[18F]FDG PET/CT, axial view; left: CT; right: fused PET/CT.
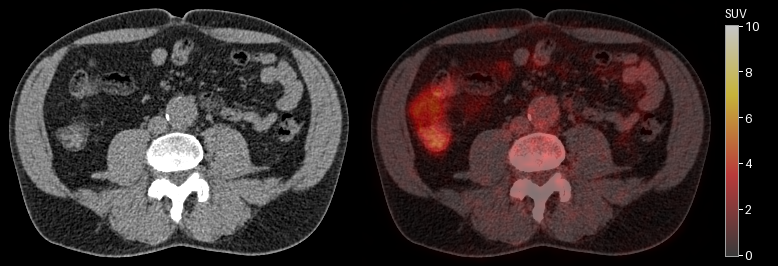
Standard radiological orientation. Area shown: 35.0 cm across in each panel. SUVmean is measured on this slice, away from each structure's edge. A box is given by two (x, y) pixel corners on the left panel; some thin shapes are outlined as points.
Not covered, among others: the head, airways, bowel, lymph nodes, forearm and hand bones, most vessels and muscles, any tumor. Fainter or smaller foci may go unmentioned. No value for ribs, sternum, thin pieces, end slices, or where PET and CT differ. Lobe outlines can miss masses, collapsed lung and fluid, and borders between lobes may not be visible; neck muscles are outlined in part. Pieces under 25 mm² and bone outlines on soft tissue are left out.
The slice passes through the abdomen.
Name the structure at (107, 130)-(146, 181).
Right psoas muscle, mean SUV 0.7.
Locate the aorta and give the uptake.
At (166, 96)-(197, 127); mean SUV 1.8.
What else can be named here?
IVC: (147, 116)-(166, 132); mean SUV 1.6
Left paraspinal muscles: (186, 185)-(250, 238); mean SUV 0.7
Left psoas muscle: (204, 127)-(248, 174); mean SUV 0.8
Right paraspinal muscles: (111, 193)-(170, 240); mean SUV 0.8
Vertebrae (parts of two levels): (147, 133)-(202, 171) and outline (192, 176) (199, 182) (205, 200) (198, 200) (194, 189) (183, 199) (180, 217) (174, 218) (171, 214) (174, 201) (166, 194) (155, 197) (158, 187) (161, 181) (180, 187) and (147, 179)-(159, 195) and (200, 179)-(208, 197); mean SUV 2.0
There is increased uptake outside the named organs at (52, 89)-(78, 118) and (58, 122)-(83, 148) (highest among them: SUV up to 4.8 here).